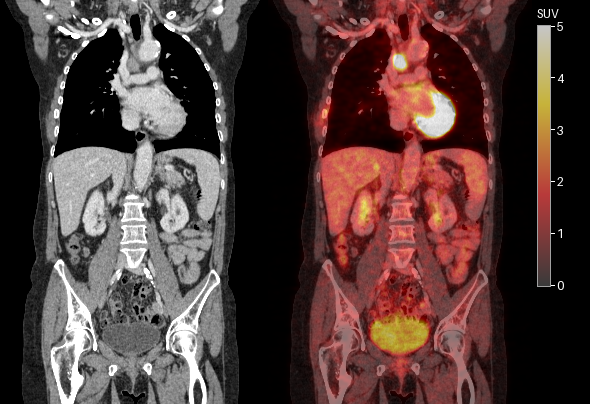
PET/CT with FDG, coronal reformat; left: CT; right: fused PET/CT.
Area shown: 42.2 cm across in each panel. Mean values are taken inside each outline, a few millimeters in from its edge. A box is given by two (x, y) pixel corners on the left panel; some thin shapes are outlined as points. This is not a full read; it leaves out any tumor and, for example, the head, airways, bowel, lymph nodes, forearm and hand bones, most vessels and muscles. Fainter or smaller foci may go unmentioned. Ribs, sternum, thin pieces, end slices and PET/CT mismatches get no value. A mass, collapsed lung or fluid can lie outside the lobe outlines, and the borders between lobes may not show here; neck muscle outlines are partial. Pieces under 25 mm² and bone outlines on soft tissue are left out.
The plane lies in the middle of the trunk.
Left adrenal at (155, 162)-(162, 178). Bladder, (102, 322)-(159, 354), SUV up to 4.0 here. Left kidney, (160, 194)-(188, 231), mean SUV 1.7. Right kidney (82, 189)-(104, 236): mean SUV 2.2. The liver is at (53, 147)-(119, 236), mean SUV 2.0. Lower lobe of the left lung (154, 110)-(219, 157): mean SUV 0.4. Lower lobe of the right lung, (54, 89)-(135, 155), mean SUV 0.5. The middle lobe of the right lung is at (65, 79)-(116, 100), mean SUV 0.6. The upper lobe of the left lung is at (152, 24)-(215, 116), mean SUV 0.6. Upper lobe of the right lung, (67, 29)-(122, 81), mean SUV 0.6. Pancreas, (163, 170)-(184, 186), mean SUV 1.7. Spleen, (164, 149)-(219, 219), mean SUV 1.8. Stomach with its contents at (159, 154)-(170, 161). Heart muscle, (154, 98)-(185, 135), above the display maximum of SUV 5. Left atrium, (124, 86)-(168, 120), mean SUV 2.2. Right atrium (122, 107)-(138, 123): mean SUV 1.7. Left ventricle (155, 102)-(177, 126): above the display maximum of SUV 5. Aorta, (134, 140)-(151, 188) and (138, 40)-(158, 60), mean SUV 1.6. Left iliac artery: (144, 262)-(153, 277) and (156, 293)-(159, 301). Right iliac artery at (110, 271)-(119, 282). The left iliac vein is at (134, 267)-(143, 275). Left external iliac vein at (162, 305)-(168, 315). Right common iliac vein at (115, 256)-(124, 270). Right iliac vein at (98, 292)-(105, 307). The IVC is at (112, 153)-(125, 191) and (122, 117)-(138, 128), mean SUV 1.7. The portal or splenic vein is at (164, 165)-(173, 169). Pulmonary artery (127, 66)-(158, 83): mean SUV 1.6. Left gluteus medius, (209, 287)-(220, 339), mean SUV 0.8. Right gluteus medius, (42, 270)-(61, 348), mean SUV 0.8. The left gluteus minimus is at (199, 293)-(212, 341), mean SUV 0.8. Right gluteus minimus (53, 288)-(67, 342): mean SUV 0.7. Left iliopsoas muscle, outline (150, 224) (153, 224) (159, 247) (175, 278) (177, 291) (181, 295) (184, 295) (202, 278) (206, 277) (198, 294) (175, 316) (170, 315) (155, 281) (152, 254) (150, 253) (150, 246) (152, 245) (150, 231) (148, 230), mean SUV 0.8. The right iliopsoas muscle is at outline (112, 220) (114, 220) (118, 230) (116, 257) (114, 258) (107, 285) (100, 293) (94, 306) (89, 309) (68, 281) (65, 269) (69, 270) (72, 277) (78, 282) (86, 283) (89, 281) (90, 262) (108, 232) (108, 227), mean SUV 0.8. Left iliac bone and acetabulum, outline (211, 269) (215, 270) (218, 282) (210, 289) (201, 305) (196, 317) (196, 332) (181, 331) (174, 337) (170, 337) (168, 349) (166, 349) (166, 333) (171, 322) (199, 294), mean SUV 1.0. The left ischiopubic ramus is at (143, 363)-(151, 374). Right iliac bone and acetabulum outline (58, 259) (63, 261) (64, 272) (70, 286) (88, 308) (90, 324) (96, 343) (95, 350) (93, 349) (93, 343) (89, 341) (85, 334) (79, 331) (68, 331) (66, 328) (68, 322) (68, 293) (61, 276) (54, 266): mean SUV 1.1. The right ischiopubic ramus is at (108, 365)-(116, 375). Left clavicle: (167, 11)-(174, 18). Right clavicle: (93, 18)-(100, 24). Left femur, (170, 330)-(205, 403), mean SUV 0.5. Right femur, (51, 329)-(89, 403), mean SUV 0.7. The left humerus is at (213, 0)-(221, 14). The right humerus is at (40, 0)-(48, 5) and (46, 14)-(52, 18). Vertebrae (parts of four levels), (125, 192)-(137, 198) and (122, 203)-(145, 221) and (120, 224)-(146, 243) and (120, 249)-(145, 266), mean SUV 1.7. Right ribs at (98, 29)-(105, 35) and (82, 40)-(88, 45) and (71, 52)-(76, 58) and (64, 66)-(67, 73) and (60, 81)-(64, 88) and (58, 96)-(62, 103) and (54, 109)-(57, 116) and (54, 125)-(57, 135) and (51, 145)-(53, 154) and (48, 172)-(51, 180). Left ribs at (164, 24)-(173, 30) and (183, 34)-(189, 40) and (195, 47)-(199, 53) and (204, 63)-(208, 70) and (213, 82)-(217, 88) and (216, 98)-(219, 105) and (216, 113)-(219, 121) and (218, 130)-(222, 139) and (220, 153)-(223, 163) and (221, 179)-(223, 188).
Focal uptake in the chest, near the midline, at (124, 52)-(138, 70): peak above the display maximum of SUV 5.